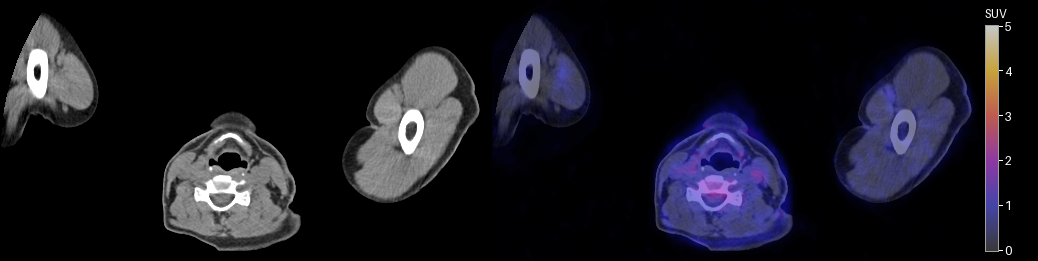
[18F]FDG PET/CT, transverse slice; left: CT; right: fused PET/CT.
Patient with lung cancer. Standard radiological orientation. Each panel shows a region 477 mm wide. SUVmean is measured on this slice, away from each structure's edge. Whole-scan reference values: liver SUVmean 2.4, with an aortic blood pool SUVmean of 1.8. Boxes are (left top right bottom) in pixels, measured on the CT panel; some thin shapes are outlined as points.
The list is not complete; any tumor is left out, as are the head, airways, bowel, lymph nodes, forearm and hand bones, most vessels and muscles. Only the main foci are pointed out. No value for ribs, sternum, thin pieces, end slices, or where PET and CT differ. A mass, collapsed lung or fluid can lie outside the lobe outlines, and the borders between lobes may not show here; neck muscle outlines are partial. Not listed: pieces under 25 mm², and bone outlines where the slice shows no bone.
The slice passes through the middle of the neck.
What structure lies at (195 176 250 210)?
Cervical vertebra, SUVmean about 1.6.
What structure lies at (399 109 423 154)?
Left humerus, SUVmean about 0.6.
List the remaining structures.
Right humerus: (27 48 47 97); SUVmean about 0.4